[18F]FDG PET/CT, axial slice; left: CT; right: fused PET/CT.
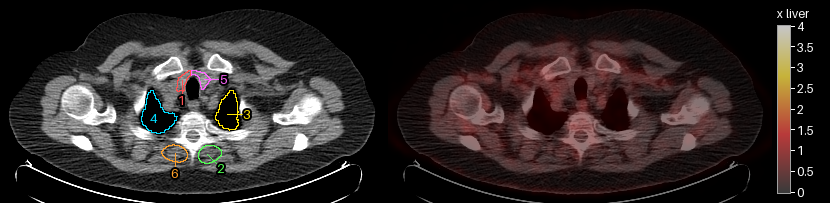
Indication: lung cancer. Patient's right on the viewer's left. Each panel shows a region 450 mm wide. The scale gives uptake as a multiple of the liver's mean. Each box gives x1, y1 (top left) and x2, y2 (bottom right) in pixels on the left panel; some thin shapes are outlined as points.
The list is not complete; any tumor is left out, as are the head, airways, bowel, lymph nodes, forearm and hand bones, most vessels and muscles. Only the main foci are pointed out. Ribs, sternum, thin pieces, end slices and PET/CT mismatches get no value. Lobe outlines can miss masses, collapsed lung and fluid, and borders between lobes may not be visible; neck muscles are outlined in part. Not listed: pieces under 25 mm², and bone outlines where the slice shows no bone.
Lower neck and top of the chest.
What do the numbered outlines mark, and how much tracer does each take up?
1: right lobe of the thyroid
2: left paraspinal muscles, about 0.3 x liver
3: upper lobe of the left lung
4: upper lobe of the right lung
5: left lobe of the thyroid
6: right paraspinal muscles, about 0.4 x liver
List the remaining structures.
Left clavicle: x1=207 y1=54 x2=234 y2=72; about 0.5 x liver
Right clavicle: x1=151 y1=57 x2=182 y2=78; about 0.5 x liver
Left humerus: x1=296 y1=94 x2=322 y2=121
Right humerus: x1=62 y1=85 x2=94 y2=121; about 0.3 x liver
Left scapula: x1=273 y1=106 x2=308 y2=124 and x1=294 y1=134 x2=309 y2=149; about 0.4 x liver
Right scapula: x1=84 y1=106 x2=115 y2=124 and x1=70 y1=135 x2=91 y2=149; about 0.4 x liver
Vertebrae (parts of two levels): x1=183 y1=112 x2=204 y2=122 and outline 183,122 201,122 205,132 217,141 204,143 195,150 192,157 187,147 172,139 181,137
Right ribs: x1=135 y1=93 x2=145 y2=112 and x1=176 y1=122 x2=181 y2=131 and x1=135 y1=128 x2=151 y2=139
Left ribs: x1=239 y1=101 x2=248 y2=117 and outline 207,121 220,131 243,130 247,133 239,139 228,139 210,131 206,124